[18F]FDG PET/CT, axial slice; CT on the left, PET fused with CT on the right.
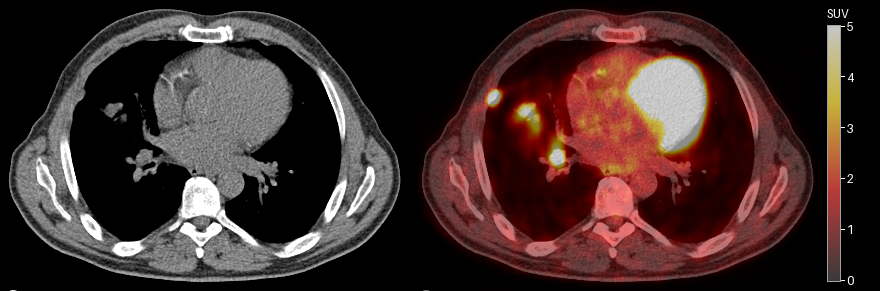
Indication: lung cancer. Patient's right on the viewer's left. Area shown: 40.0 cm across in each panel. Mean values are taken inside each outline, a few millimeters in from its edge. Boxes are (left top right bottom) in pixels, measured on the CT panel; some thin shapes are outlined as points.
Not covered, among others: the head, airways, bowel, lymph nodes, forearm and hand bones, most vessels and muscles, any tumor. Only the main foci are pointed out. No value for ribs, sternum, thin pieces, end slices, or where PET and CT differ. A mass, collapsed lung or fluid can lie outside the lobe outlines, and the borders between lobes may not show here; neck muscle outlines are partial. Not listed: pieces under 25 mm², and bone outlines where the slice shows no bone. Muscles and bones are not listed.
Chest.
Left lower lobe (225 121 340 243): SUVmean about 0.6. Right lower lobe (71 111 186 240): SUVmean about 0.6. The right middle lobe is at outline 160,41 193,42 193,47 170,58 142,90 136,82 120,96 111,93 99,105 95,103 95,114 85,110 74,117 74,111 84,108 94,92 87,82 97,67 131,45 and (130 106 140 127), SUVmean about 0.4. Left upper lobe, outline 251,41 265,47 286,48 301,59 323,85 335,120 311,124 289,141 301,97 298,78 281,58 240,44, SUVmean about 0.5. Myocardium outline 256,61 273,62 281,68 286,76 289,104 286,117 272,134 251,141 242,131 263,124 273,114 276,103 273,81 264,72 259,72 236,106 228,106 219,95: over SUV 5, where the scale ends. Left atrium (170 119 239 166): SUVmean about 1.8. The right atrium is at (151 75 184 126), SUVmean about 1.9. Left ventricle (216 73 275 130): over SUV 5, where the scale ends. The right ventricle is at (187 48 252 94), SUVmean about 2.9. The aorta is at (184 91 213 120) and (217 170 244 198), SUVmean about 1.7.
A focus of increased uptake lies in the right lung field, in or next to the right middle lobe, at (74 89 88 106); peak over SUV 5, where the scale ends. A focus of increased uptake lies in the chest, right of the midline, at (136 139 151 167); peak over SUV 5, where the scale ends. There is a focus of increased uptake in the right lung field (peak over SUV 5, where the scale ends), at (104 105 126 131).